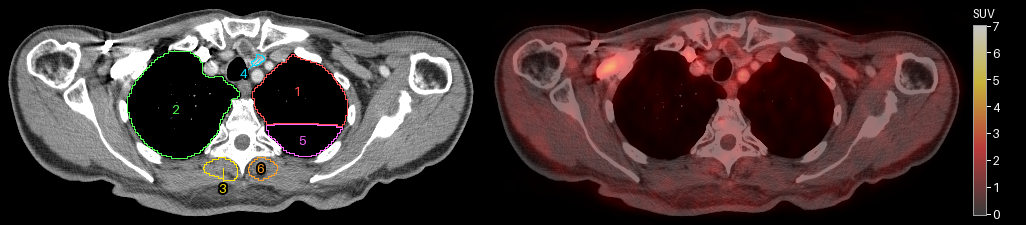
[18F]FDG PET/CT, axial slice; left: CT; right: fused PET/CT.
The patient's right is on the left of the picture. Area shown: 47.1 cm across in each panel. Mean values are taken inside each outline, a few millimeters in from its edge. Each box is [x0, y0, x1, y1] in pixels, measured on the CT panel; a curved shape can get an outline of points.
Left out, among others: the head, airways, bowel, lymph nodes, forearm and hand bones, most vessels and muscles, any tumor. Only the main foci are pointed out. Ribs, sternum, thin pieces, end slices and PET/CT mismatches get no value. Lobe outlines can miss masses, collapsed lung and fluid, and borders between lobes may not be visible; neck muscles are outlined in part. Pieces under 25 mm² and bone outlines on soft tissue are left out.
Thoracic level.
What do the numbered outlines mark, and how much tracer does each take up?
1: left upper lobe, SUVmean about 0.7
2: right upper lobe, SUVmean about 0.5
3: right deep back muscles, SUVmean about 1.2
4: left thyroid lobe
5: left lower lobe, SUVmean about 0.5
6: left deep back muscles, SUVmean about 1.0
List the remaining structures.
Left clavicle: [259, 20, 310, 50]; SUVmean about 1.0
Right clavicle: [187, 20, 224, 48]; SUVmean about 1.4
Left humerus: [408, 52, 451, 94]; SUVmean about 0.5
Right humerus: [27, 39, 80, 89]; SUVmean about 0.5
Left scapula: outline 401,91 410,97 410,110 394,130 386,137 374,139 346,168 312,181 313,176 332,173 361,152 381,118 396,108; SUVmean about 0.8
Right scapula: outline 80,78 84,80 104,139 114,151 145,171 151,180 113,154 95,125 65,100 64,91; SUVmean about 0.6
Sternum: [221, 18, 260, 36]
Vertebrae (parts of two levels): [226, 100, 259, 129] and outline 231,131 254,133 257,143 273,151 273,155 255,155 241,172 228,156 212,153 228,141; SUVmean about 1.1
Right ribs: [169, 36, 197, 50] and [132, 68, 143, 78] and [120, 100, 126, 121] and [205, 125, 226, 152] and [137, 142, 157, 163]
Left ribs: [294, 48, 320, 61] and [334, 73, 348, 87] and [348, 105, 354, 123] and [257, 127, 281, 153] and [317, 142, 340, 161]
Focal uptake in the chest, right of the midline, at [118, 63, 128, 71]: peak SUV 3.7 in this picture.